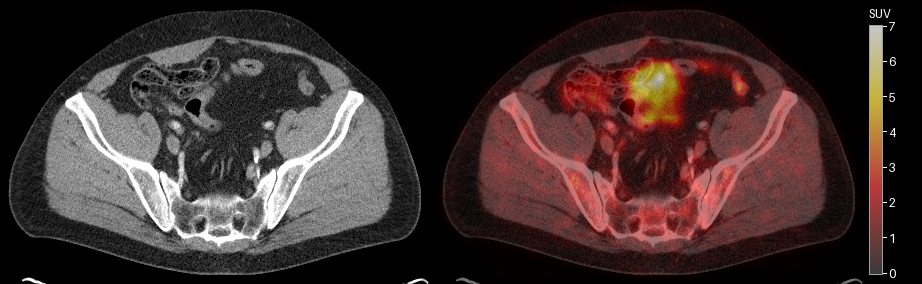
PET/CT with FDG, transverse slice; left: CT; right: fused PET/CT.
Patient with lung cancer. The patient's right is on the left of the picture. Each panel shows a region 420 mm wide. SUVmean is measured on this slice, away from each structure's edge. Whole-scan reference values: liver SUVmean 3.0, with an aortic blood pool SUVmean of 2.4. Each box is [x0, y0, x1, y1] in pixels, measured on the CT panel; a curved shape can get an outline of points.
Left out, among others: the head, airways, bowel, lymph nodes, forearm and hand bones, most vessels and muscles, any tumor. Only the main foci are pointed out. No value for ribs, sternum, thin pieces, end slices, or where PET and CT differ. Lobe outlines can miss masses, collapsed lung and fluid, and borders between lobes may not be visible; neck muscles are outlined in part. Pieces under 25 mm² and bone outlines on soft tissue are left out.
Pelvic level.
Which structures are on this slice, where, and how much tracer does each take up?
[{"structure": "left iliac artery", "location": "[265, 122, 273, 128]"}, {"structure": "right iliac artery", "location": "[170, 122, 180, 130]"}, {"structure": "left iliac vein", "location": "[261, 140, 272, 156]"}, {"structure": "right iliac vein", "location": "[165, 134, 178, 151]"}, {"structure": "left deep back muscles", "location": "[236, 242, 246, 247]"}, {"structure": "right deep back muscles", "location": "[185, 237, 212, 248]"}, {"structure": "left gluteus maximus", "location": "outline 376,192 386,195 386,205 375,218 307,236 281,247 267,245 276,232 311,212 354,202", "uptake": "SUVmean 0.8"}, {"structure": "right gluteus maximus", "location": "outline 51,189 103,203 160,229 172,247 159,247 67,215 54,207 48,196", "uptake": "SUVmean 0.8"}, {"structure": "left gluteus medius", "location": "[293, 114, 384, 211]", "uptake": "SUVmean 1.0"}, {"structure": "right gluteus medius", "location": "[47, 123, 138, 207]", "uptake": "SUVmean 1.1"}, {"structure": "left gluteus minimus", "location": "outline 359,105 366,108 367,116 358,141 340,158 315,168 319,160 341,144 351,115", "uptake": "SUVmean 1.1"}, {"structure": "right gluteus minimus", "location": "outline 67,112 75,117 96,150 121,169 121,174 97,164 76,147 65,128", "uptake": "SUVmean 1.2"}, {"structure": "left iliopsoas", "location": "[274, 89, 346, 158]", "uptake": "SUVmean 0.9"}, {"structure": "right iliopsoas", "location": "[91, 100, 158, 159]", "uptake": "SUVmean 0.9"}, {"structure": "left ilium", "location": "outline 348,91 358,92 363,99 350,115 343,139 334,150 304,172 283,215 277,224 268,227 268,199 278,169 288,160 306,154 324,138 344,107", "uptake": "SUVmean 1.8"}, {"structure": "right ilium", "location": "outline 79,92 104,136 117,148 134,159 149,163 157,171 167,203 167,230 151,218 127,171 93,144 79,115 65,104", "uptake": "SUVmean 1.9"}, {"structure": "sacrum", "location": "[161, 172, 275, 245]", "uptake": "SUVmean 1.8"}]
Further areas of uptake in the abdomen or pelvis: [199, 65, 241, 104] and [212, 114, 220, 119]; highest among them: peak above SUV 7, the top of the scale.